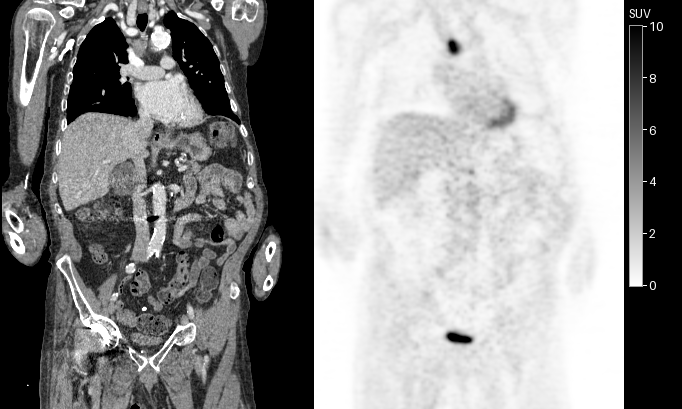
18F-FDG PET/CT, coronal slice; CT on the left, PET in inverted gray scale on the right.
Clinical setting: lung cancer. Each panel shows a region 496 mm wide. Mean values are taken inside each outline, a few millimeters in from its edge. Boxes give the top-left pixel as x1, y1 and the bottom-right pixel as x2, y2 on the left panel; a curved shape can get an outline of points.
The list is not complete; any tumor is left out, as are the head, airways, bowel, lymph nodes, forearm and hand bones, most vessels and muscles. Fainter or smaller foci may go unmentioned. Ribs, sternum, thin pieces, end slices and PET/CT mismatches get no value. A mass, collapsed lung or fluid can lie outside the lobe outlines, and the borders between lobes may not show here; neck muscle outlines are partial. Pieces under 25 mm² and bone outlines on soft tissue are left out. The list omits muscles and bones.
The plane lies in the middle of the trunk.
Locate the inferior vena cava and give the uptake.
At x1=129 y1=112 x2=153 y2=249; SUVmean about 1.9.
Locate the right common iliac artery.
At x1=145 y1=246 x2=154 y2=257.
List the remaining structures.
Left external iliac or femoral vein: x1=180 y1=314 x2=188 y2=324
Right iliac vein: x1=108 y1=303 x2=114 y2=313
Stomach: x1=159 y1=133 x2=210 y2=160; SUVmean about 1.2
Left atrium: x1=139 y1=78 x2=186 y2=120; SUVmean about 2.2
Myocardium: x1=173 y1=93 x2=203 y2=127; SUVmean about 5.2
Right iliac artery: x1=124 y1=263 x2=135 y2=272 and x1=110 y1=292 x2=116 y2=300
Left iliac artery: x1=187 y1=305 x2=193 y2=317
Left thyroid lobe: x1=149 y1=8 x2=157 y2=18
Pancreas: x1=185 y1=162 x2=200 y2=175; SUVmean about 1.6
Right upper lobe: x1=80 y1=18 x2=127 y2=65; SUVmean about 0.5
Right atrium: x1=140 y1=109 x2=148 y2=118
Left common iliac artery: x1=155 y1=246 x2=160 y2=255
Aorta: x1=149 y1=183 x2=165 y2=247 and x1=151 y1=31 x2=169 y2=49; SUVmean about 2.0
Right common iliac vein: x1=131 y1=250 x2=142 y2=259
Right middle lobe: x1=110 y1=64 x2=119 y2=77 and x1=121 y1=82 x2=130 y2=92
Left ventricle: x1=173 y1=100 x2=191 y2=120; SUVmean about 2.8
Urinary bladder: x1=131 y1=331 x2=161 y2=344; peak over SUV 10, where the scale ends
Left upper lobe: x1=164 y1=11 x2=238 y2=122; SUVmean about 0.6
Pulmonary artery: x1=131 y1=56 x2=172 y2=78; SUVmean about 1.5
Right thyroid lobe: x1=126 y1=2 x2=135 y2=24; SUVmean about 1.2
Right lower lobe: x1=67 y1=46 x2=135 y2=122; SUVmean about 0.5
Liver: x1=57 y1=112 x2=133 y2=210 and x1=141 y1=148 x2=148 y2=157; SUVmean about 1.9
Portal and splenic vein: x1=178 y1=164 x2=186 y2=171 and x1=103 y1=159 x2=111 y2=162
Focal uptake in the chest, near the midline, at x1=131 y1=37 x2=147 y2=55: peak over SUV 10, where the scale ends.